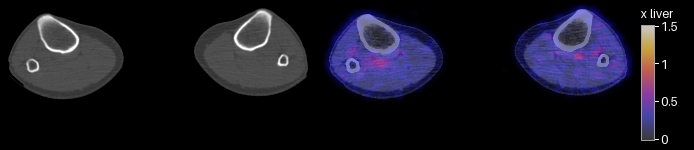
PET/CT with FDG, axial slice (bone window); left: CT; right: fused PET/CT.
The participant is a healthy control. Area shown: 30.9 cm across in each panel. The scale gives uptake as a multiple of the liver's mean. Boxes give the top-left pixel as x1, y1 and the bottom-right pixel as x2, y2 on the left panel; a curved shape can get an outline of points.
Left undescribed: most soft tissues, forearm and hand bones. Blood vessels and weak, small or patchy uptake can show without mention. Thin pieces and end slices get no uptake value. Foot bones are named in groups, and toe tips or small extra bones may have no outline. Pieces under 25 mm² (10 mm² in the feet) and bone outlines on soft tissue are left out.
Lower legs.
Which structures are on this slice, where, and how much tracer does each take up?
Structures:
- Left fibula: x1=277 y1=54 x2=288 y2=66
- Right fibula: x1=26 y1=58 x2=39 y2=72
- Left tibia: x1=233 y1=9 x2=271 y2=51; mean uptake 0.1 times the liver's
- Right tibia: x1=37 y1=14 x2=79 y2=54; mean uptake 0.1 times the liver's